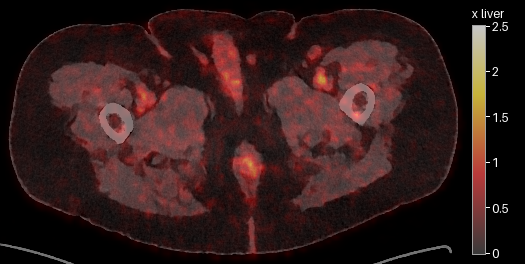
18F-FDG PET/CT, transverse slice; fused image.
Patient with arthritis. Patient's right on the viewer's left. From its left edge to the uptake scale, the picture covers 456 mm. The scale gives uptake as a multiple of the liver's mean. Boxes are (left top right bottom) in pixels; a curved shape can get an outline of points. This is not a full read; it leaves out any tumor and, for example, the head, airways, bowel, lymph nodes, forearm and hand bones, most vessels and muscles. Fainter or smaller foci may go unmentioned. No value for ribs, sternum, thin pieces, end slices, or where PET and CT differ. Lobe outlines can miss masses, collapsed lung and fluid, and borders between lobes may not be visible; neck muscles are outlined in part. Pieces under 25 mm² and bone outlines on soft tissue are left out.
Upper thighs.
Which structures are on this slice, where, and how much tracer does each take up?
| Structure | Location | Uptake |
|---|---|---|
| left gluteus maximus | (300 137 388 207) | mean uptake 0.2 times the liver's |
| right gluteus maximus | (97 160 198 213) | mean uptake 0.3 times the liver's |
| left femur | (339 81 375 123) | mean uptake 0.4 times the liver's |
| right femur | (98 103 133 143) | mean uptake 0.3 times the liver's |